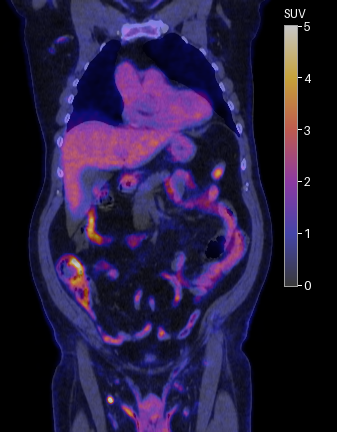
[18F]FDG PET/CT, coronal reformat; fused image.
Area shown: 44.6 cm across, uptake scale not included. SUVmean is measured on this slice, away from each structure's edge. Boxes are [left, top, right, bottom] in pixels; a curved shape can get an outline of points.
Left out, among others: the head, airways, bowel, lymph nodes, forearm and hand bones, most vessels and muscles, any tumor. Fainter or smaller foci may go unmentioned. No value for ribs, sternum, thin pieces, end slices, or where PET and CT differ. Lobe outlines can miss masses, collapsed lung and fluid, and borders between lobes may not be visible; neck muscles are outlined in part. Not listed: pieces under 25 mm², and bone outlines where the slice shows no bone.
The plane lies in the front part of the trunk.
Anatomy and uptake:
- Gallbladder: [91, 171, 109, 193]; SUVmean about 0.7
- Liver: [61, 121, 180, 237]; SUVmean about 2.1
- Right middle lobe: [67, 91, 122, 128]; SUVmean about 0.6
- Left upper lobe: outline 171,33 178,35 185,44 191,45 201,52 208,64 211,65 213,76 221,91 221,97 229,107 230,118 236,130 230,127 226,123 225,117 214,109 212,96 205,88 193,88 176,78 168,76 162,71 159,63 144,50 144,45 150,40 160,40; SUVmean about 0.4
- Right upper lobe: [77, 40, 119, 95]; SUVmean about 0.5
- Pancreas: [132, 170, 169, 230]; SUVmean about 0.6
- Stomach: [171, 136, 196, 162]; SUVmean about 1.6
- Myocardium: [165, 89, 211, 127]; SUVmean about 1.9
- Right atrium: [120, 101, 143, 127]; SUVmean about 1.5
- Left ventricle: [178, 94, 207, 121]; SUVmean about 2.0
- Right ventricle: [143, 84, 184, 132]; SUVmean about 1.8
- Aorta: [116, 65, 153, 109]; SUVmean about 1.9
- Pulmonary artery: [143, 72, 162, 88]; SUVmean about 2.0
- Sternum: [121, 21, 158, 39]
- Right ribs: [100, 44, 104, 50] and [84, 63, 88, 69] and [73, 79, 77, 86] and [68, 96, 72, 102] and [64, 114, 69, 123] and [57, 138, 61, 146] and [57, 168, 62, 176]
- Left ribs: [182, 37, 186, 43] and [199, 49, 205, 55] and [211, 63, 217, 71] and [219, 84, 224, 92] and [228, 101, 232, 109] and [236, 124, 241, 134] and [241, 159, 245, 169]
There is also increased uptake at [70, 259, 81, 274] (peak over SUV 5, where the scale ends), outside the named organs. Uptake is also increased at [90, 219, 92, 223] (peak SUV 4.5 in this picture).